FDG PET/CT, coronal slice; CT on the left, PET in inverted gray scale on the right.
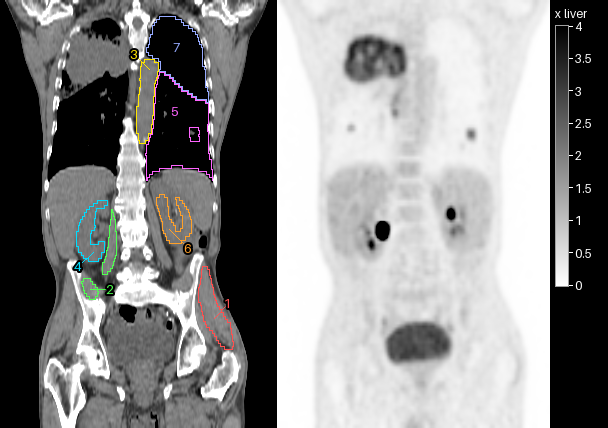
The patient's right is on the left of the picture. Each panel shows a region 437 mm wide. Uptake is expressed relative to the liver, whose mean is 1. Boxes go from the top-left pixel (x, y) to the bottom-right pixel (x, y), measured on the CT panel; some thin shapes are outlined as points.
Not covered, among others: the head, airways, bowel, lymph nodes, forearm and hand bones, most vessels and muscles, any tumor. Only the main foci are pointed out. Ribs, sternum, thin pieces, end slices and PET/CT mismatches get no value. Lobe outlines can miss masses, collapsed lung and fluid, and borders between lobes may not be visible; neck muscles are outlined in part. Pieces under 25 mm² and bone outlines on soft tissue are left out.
The plane lies in the back part of the trunk.
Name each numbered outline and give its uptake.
1: left gluteus medius, about 0.4 x liver
2: right psoas and iliacus, about 0.6 x liver
3: aorta, about 0.8 x liver
4: right kidney, about 1.3 x liver
5: lower lobe of the left lung, about 0.2 x liver
6: left kidney, about 1.3 x liver
7: upper lobe of the left lung, about 0.2 x liver
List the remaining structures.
Bladder: (109, 328) to (172, 365); up to 3.1 x liver
Liver: (49, 166) to (111, 258); mean uptake on this slice 1.1 times the whole liver's mean
Lower lobe of the right lung: (48, 72) to (127, 177); about 0.3 x liver outside the focus
Spleen: (162, 169) to (211, 227); about 0.9 x liver
Left paraspinal muscles: (141, 0) to (156, 11)
Right paraspinal muscles: (113, 0) to (130, 11); about 0.5 x liver
Left gluteus maximus: (232, 328) to (235, 340)
Right gluteus medius: (45, 275) to (74, 361); about 0.5 x liver
Left gluteus minimus: outline (197, 312) (199, 312) (205, 327) (211, 334) (214, 346) (206, 340) (205, 336) (203, 336) (196, 318)
Right gluteus minimus: outline (77, 309) (80, 309) (82, 316) (80, 336) (71, 355) (60, 358) (64, 350) (67, 349) (72, 336)
Left psoas muscle: outline (146, 194) (151, 200) (159, 228) (160, 240) (167, 253) (167, 265) (162, 265) (157, 255) (152, 236) (152, 225) (148, 215); about 0.3 x liver
Left iliacus muscle: (177, 272) to (190, 290)
Left pelvic bone: (176, 253) to (205, 377); about 0.5 x liver
Left ischiopubic ramus: (163, 384) to (171, 399)
Right iliac bone and acetabulum: outline (70, 259) (75, 259) (80, 269) (79, 286) (82, 296) (86, 300) (98, 300) (101, 312) (98, 333) (107, 359) (108, 377) (104, 377) (103, 374) (93, 374) (91, 371) (91, 356) (81, 355) (80, 352) (77, 352) (78, 341) (83, 330) (83, 309) (75, 293) (75, 287) (67, 268) (67, 262); about 0.6 x liver
Right ischiopubic ramus: (117, 387) to (124, 399)
Sacrum: (115, 284) to (177, 311); about 0.8 x liver
Left clavicle: (195, 0) to (206, 2)
Right clavicle: (70, 0) to (77, 2)
Left femur: (201, 353) to (238, 402); about 0.2 x liver
Right femur: (44, 350) to (94, 427); about 0.3 x liver
Left humerus: (224, 0) to (254, 18); about 0.2 x liver
Right humerus: (21, 0) to (48, 18); about 0.2 x liver
Left scapula: (201, 0) to (238, 27); about 0.5 x liver
Right scapula: (38, 0) to (72, 24); about 0.6 x liver
Vertebrae (parts of 13 levels): (132, 0) to (140, 11) and (124, 9) to (148, 21) and (127, 19) to (148, 40) and (130, 41) to (145, 55) and (133, 53) to (141, 58) and (121, 122) to (135, 140) and (118, 141) to (141, 158) and (117, 162) to (144, 180) and (116, 181) to (144, 199) and (115, 203) to (145, 224) and (120, 225) to (147, 246) and (143, 247) to (152, 258) and (121, 250) to (129, 258) and (116, 269) to (158, 283); about 0.8 x liver
Right ribs: (121, 22) to (126, 30) and (70, 28) to (78, 36) and (62, 44) to (68, 52) and (58, 59) to (64, 68) and (55, 78) to (60, 90) and (53, 97) to (58, 111) and (52, 122) to (56, 133) and (47, 147) to (51, 158) and (45, 181) to (47, 190) and (45, 209) to (48, 218)
Left ribs: (149, 16) to (155, 27) and (190, 22) to (199, 30) and (201, 37) to (207, 49) and (204, 59) to (209, 68) and (206, 78) to (211, 90) and (209, 100) to (213, 115) and (209, 122) to (212, 133) and (209, 147) to (213, 158) and (214, 175) to (216, 186) and (213, 203) to (216, 211)
On PET there is increased uptake at (169, 206) to (178, 221) and (173, 225) to (181, 233), in or next to the left kidney (brightest of these: peak above the display maximum of 4 x liver). On PET there is increased uptake at (89, 231) to (92, 233), (90, 237) to (98, 249) and (97, 222) to (112, 240), in or next to the right kidney (highest among them: peak above the display maximum of 4 x liver).
Increased uptake in the chest, right of the midline, next to the lower lobe of the right lung covers (67, 34) to (129, 83) (up to 3.5 x liver). A focus of increased uptake lies in the left lung field, in or next to the lower lobe of the left lung, at (190, 131) to (197, 140); up to 2.2 x liver. A focus of increased uptake lies in the right lung field, in or next to the lower lobe of the right lung, at (115, 109) to (120, 115); up to 1.9 x liver. Focal uptake in the lower lobe of the right lung, at (116, 94) to (121, 105): up to 1.6 x liver.